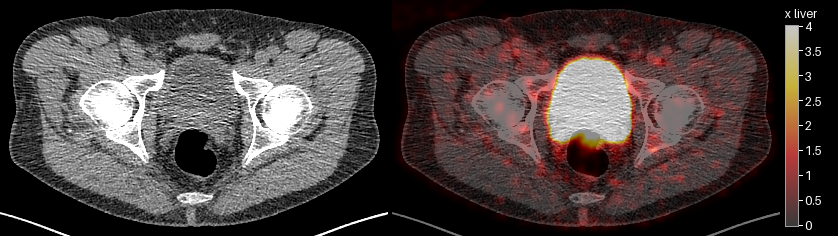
[18F]FDG PET/CT, transverse slice; CT on the left, PET fused with CT on the right.
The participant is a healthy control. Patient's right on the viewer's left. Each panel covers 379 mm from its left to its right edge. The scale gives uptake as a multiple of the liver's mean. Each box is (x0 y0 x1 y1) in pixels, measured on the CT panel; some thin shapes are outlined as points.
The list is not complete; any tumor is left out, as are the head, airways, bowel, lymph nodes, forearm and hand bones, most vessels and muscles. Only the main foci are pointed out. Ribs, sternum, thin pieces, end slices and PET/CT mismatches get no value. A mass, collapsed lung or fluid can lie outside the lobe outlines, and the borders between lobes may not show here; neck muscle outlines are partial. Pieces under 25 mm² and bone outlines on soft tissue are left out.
The slice passes through the pelvis.
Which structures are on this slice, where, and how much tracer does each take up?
| Structure | Location | Uptake |
|---|---|---|
| urinary bladder | (161 55 234 115) | peak above 4 times the liver's mean, the top of the scale |
| left external iliac or femoral artery | (268 45 279 56) | - |
| right femoral artery | (120 39 131 52) | - |
| left external iliac or femoral vein | (255 50 268 65) | - |
| right femoral vein | (126 45 144 59) | - |
| left gluteus maximus | outline 337,139 342,140 342,153 333,169 325,175 230,212 220,212 215,207 218,197 246,174 | mean uptake 0.2 times the liver's |
| right gluteus maximus | (46 139 168 212) | mean uptake 0.2 times the liver's |
| left gluteus medius | (309 102 344 147) | mean uptake 0.3 times the liver's |
| right gluteus medius | (41 97 73 138) | mean uptake 0.2 times the liver's |
| left gluteus minimus | (303 93 325 136) | - |
| right gluteus minimus | (68 114 77 125) | - |
| left iliopsoas | (268 51 304 81) | mean uptake 0.3 times the liver's |
| right iliopsoas | (91 45 120 70) | mean uptake 0.4 times the liver's |
| left hip bone around the acetabulum | outline 232,70 241,76 271,83 273,90 257,100 254,112 263,125 265,122 288,133 285,142 263,150 247,164 241,162 251,145 254,128 248,102 235,89 | mean uptake 0.6 times the liver's |
| right hip bone around the acetabulum | outline 161,70 165,70 164,82 145,102 140,123 140,138 148,156 143,161 127,147 109,138 106,131 109,126 131,119 137,110 137,97 125,89 121,84 123,80 | mean uptake 0.6 times the liver's |
| coccyx or lowest sacrum | (181 193 207 202) | - |
| left femur | (262 85 312 135) | mean uptake 0.2 times the liver's |
| right femur | (78 80 132 130) | mean uptake 0.2 times the liver's |
Increased uptake in or close to the urinary bladder lies at (154 57 240 147); peak above 4 times the liver's mean, the top of the scale. The bladder's area of uptake on PET is larger than its outline on the CT.